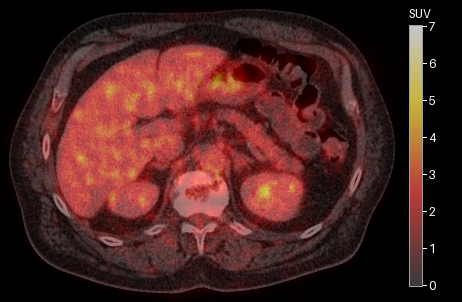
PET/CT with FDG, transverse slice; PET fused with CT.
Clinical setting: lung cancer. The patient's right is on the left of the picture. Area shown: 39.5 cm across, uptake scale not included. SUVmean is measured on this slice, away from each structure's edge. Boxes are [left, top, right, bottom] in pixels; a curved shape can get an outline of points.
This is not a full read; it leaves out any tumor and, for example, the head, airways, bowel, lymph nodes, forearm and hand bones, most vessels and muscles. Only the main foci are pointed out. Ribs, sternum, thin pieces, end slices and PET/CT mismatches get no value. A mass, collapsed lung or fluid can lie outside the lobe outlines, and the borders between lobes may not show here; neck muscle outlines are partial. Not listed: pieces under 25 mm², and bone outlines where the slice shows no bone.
The slice passes through the abdomen.
The left adrenal gland is at [232, 150, 254, 170]. Right adrenal gland: [150, 160, 168, 170]. The left kidney is at [240, 173, 303, 221], SUVmean 2.7. Right kidney [109, 180, 159, 218]: SUVmean 2.2. Liver [56, 45, 226, 216]: SUVmean 2.6. The pancreas is at outline 218,108 229,108 260,123 275,145 302,163 302,170 297,173 278,169 242,130 216,116, SUVmean 2.1. Stomach, [196, 62, 266, 104], SUVmean 2.3; within 1 cm of its outline or inside it: peak SUV 4.6 in this picture. Aorta [200, 147, 225, 172]: SUVmean 2.6. Inferior vena cava, [155, 137, 183, 161], SUVmean 2.3. Portal and splenic vein [126, 117, 183, 135] and [247, 140, 265, 161]: SUVmean 2.0. Left deep back muscles [207, 231, 280, 269]: SUVmean 0.8. The right deep back muscles are at [118, 233, 192, 269], SUVmean 0.7. The vertebrae (parts of two levels) are at [178, 171, 211, 190] and [175, 183, 228, 215] and outline 210,223 214,227 203,236 203,250 200,253 193,233 184,230 186,225 202,230. Right ribs at [53, 90, 63, 109] and [43, 133, 49, 156] and [53, 193, 68, 215] and [144, 225, 163, 234] and [99, 236, 120, 244]. The left ribs are at [347, 102, 357, 112] and [350, 167, 362, 192] and [301, 222, 322, 236] and [232, 223, 251, 233].
Increased uptake in or close to the left kidney lies at [258, 185, 268, 197]; peak SUV 5.0 in this picture.